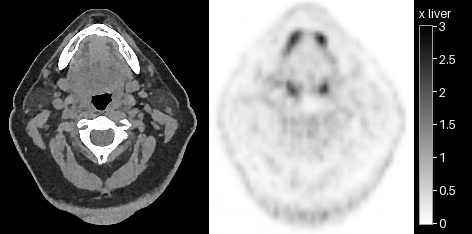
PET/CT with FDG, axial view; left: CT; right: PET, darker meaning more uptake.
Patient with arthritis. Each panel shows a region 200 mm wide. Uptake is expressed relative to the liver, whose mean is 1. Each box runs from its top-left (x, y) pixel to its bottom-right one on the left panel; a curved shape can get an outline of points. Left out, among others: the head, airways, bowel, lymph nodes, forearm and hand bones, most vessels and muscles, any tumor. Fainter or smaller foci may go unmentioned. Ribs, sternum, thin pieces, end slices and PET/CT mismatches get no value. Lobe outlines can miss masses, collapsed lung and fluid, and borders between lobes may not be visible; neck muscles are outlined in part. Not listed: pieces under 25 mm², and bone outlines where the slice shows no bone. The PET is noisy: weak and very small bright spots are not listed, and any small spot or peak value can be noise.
Level of the upper cervical spine.
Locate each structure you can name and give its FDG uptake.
Cervical vertebra: outline (102, 114) (113, 126) (104, 130) (90, 129) (90, 142) (97, 147) (107, 147) (116, 138) (117, 131) (122, 131) (127, 139) (99, 164) (80, 141) (77, 123) (84, 122) (82, 127) (86, 130) (91, 120) and (123, 120) to (132, 127); mean uptake 0.8 times the liver's
There is a focus of increased uptake at the level of the upper neck, over 4 cm in front of the spine, near the midline (peak uptake 2.7 times the liver's mean), at (106, 33) to (117, 46). Focal uptake at the level of the upper neck, over 4 cm in front of the spine, at (77, 31) to (92, 52): peak uptake 2.3 times the liver's mean. There is a focus of increased uptake at the level of the upper neck, left of the midline, in front of the spine (peak uptake 2.3 times the liver's mean), at (109, 81) to (119, 94). There is a focus of increased uptake at the level of the upper neck, right of the midline, in front of the spine (peak uptake 2.1 times the liver's mean), at (78, 81) to (89, 95).